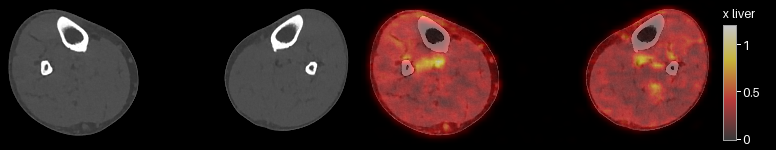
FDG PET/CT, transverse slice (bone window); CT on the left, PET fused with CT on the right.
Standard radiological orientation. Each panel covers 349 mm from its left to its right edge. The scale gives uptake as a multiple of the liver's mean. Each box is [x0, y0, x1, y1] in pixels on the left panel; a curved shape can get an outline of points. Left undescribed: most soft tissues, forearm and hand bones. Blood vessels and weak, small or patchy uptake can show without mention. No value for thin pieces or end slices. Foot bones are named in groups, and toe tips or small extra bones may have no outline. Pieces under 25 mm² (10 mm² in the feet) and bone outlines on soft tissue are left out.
The slice passes through the lower legs.
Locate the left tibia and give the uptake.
At [270, 14, 303, 51]; about 0.1 x liver.
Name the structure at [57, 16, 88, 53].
Right tibia, about 0.1 x liver.
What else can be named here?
Left fibula: [305, 60, 317, 74]
Right fibula: [40, 60, 53, 74]